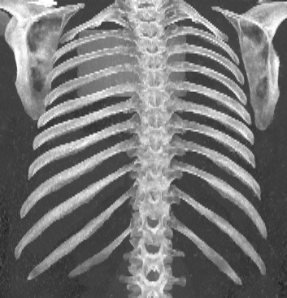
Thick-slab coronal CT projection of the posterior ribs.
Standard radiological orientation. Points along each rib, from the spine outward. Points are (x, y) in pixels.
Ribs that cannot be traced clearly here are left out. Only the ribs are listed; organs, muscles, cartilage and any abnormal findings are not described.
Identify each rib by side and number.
Right 1st rib: (116, 8) (99, 23)
Right 2nd rib: (118, 21) (78, 29)
Right 3rd rib: (120, 33) (100, 36) (80, 42)
Right 4th rib: (122, 50) (102, 53) (81, 60)
Right 5th rib: (123, 67) (103, 73) (82, 81)
Right 6th rib: (124, 88) (103, 94) (82, 102)
Right 7th rib: (124, 106) (104, 112) (83, 122)
Right 8th rib: (125, 126) (104, 133) (83, 143)
Right 9th rib: (125, 146) (103, 155) (82, 168)
Right 10th rib: (124, 170) (102, 183) (81, 198)
Right 11th rib: (123, 198) (101, 218) (80, 236)
Right 12th rib: (122, 236) (101, 255) (80, 269)
Left 1st rib: (175, 5) (196, 12)
Left 2nd rib: (176, 16) (220, 35)
Left 3rd rib: (178, 31) (199, 33) (222, 44)
Left 4th rib: (180, 47) (201, 51) (223, 61)
Left 5th rib: (181, 66) (202, 70) (224, 80)
Left 6th rib: (182, 87) (203, 90) (224, 100)
Left 7th rib: (182, 105) (204, 111) (225, 120)
Left 8th rib: (183, 125) (204, 129) (225, 140)
Left 9th rib: (183, 145) (203, 150) (224, 162)
Left 10th rib: (182, 166) (203, 174) (223, 188)
Left 11th rib: (181, 194) (202, 209) (222, 223)
Left 12th rib: (180, 227) (201, 245) (222, 264)